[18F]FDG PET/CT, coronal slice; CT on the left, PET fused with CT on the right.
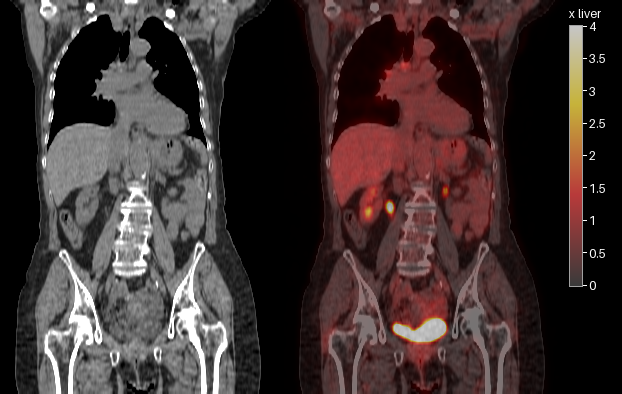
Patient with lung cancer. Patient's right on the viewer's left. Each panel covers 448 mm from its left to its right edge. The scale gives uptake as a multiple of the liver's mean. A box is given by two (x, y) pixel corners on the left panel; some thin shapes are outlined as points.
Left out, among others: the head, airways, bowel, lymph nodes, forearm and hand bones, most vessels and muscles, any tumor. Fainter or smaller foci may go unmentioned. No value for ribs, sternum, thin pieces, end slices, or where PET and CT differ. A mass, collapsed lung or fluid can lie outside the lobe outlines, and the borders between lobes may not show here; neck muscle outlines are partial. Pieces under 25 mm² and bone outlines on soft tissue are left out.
The plane lies in the middle of the trunk.
[{"structure": "left adrenal gland", "location": "(153, 163)-(157, 171)"}, {"structure": "urinary bladder", "location": "(115, 319)-(160, 340)", "uptake": "peak above 4 times the liver's mean, the top of the scale"}, {"structure": "left kidney", "location": "(169, 188)-(176, 193)"}, {"structure": "right kidney", "location": "(75, 184)-(98, 227)", "uptake": "mean uptake 1.4 times the liver's"}, {"structure": "liver", "location": "(46, 122)-(114, 205) and (122, 141)-(129, 155)", "uptake": "here 1.0 times the whole liver's mean"}, {"structure": "left lower lobe", "location": "(188, 125)-(205, 143)"}, {"structure": "right lower lobe", "location": "outline (108, 103) (113, 103) (114, 106) (114, 115) (109, 124) (97, 124) (96, 121) (73, 121) (72, 124) (65, 124) (64, 127) (56, 130) (48, 146) (54, 109) (105, 109)", "uptake": "mean uptake 0.3 times the liver's"}, {"structure": "right middle lobe", "location": "(54, 91)-(107, 108)", "uptake": "mean uptake 0.3 times the liver's"}, {"structure": "left upper lobe", "location": "(139, 19)-(199, 124)", "uptake": "mean uptake 0.2 times the liver's"}, {"structure": "right upper lobe", "location": "(55, 16)-(119, 96)", "uptake": "mean uptake 0.2 times the liver's"}, {"structure": "pancreas", "location": "(169, 169)-(180, 174)"}, {"structure": "spleen", "location": "(201, 153)-(206, 165)"}, {"structure": "stomach", "location": "(149, 138)-(182, 165)", "uptake": "mean uptake 0.9 times the liver's"}, {"structure": "myocardium", "location": "outline (159, 100) (168, 100) (169, 103) (174, 103) (175, 106) (179, 106) (182, 109) (185, 127) (181, 133) (174, 133) (173, 137) (160, 137) (159, 133) (152, 133) (151, 130) (147, 130) (147, 125) (156, 128) (157, 131) (175, 131) (178, 127) (179, 119) (177, 113) (174, 112) (173, 108) (169, 108) (168, 105) (161, 105)"}, {"structure": "left atrium", "location": "(117, 91)-(157, 121)", "uptake": "mean uptake 0.7 times the liver's"}, {"structure": "right atrium", "location": "(119, 113)-(129, 124)"}, {"structure": "left ventricle", "location": "(149, 103)-(178, 130)", "uptake": "mean uptake 0.8 times the liver's"}, {"structure": "aorta", "location": "(130, 141)-(148, 183) and (132, 41)-(149, 55)", "uptake": "mean uptake 0.8 times the liver's"}, {"structure": "left iliac vein", "location": "outline (150, 266) (152, 266) (152, 268) (155, 269) (155, 271) (160, 275) (162, 284) (165, 288) (164, 296) (159, 290) (156, 281) (152, 277)"}, {"structure": "right iliac vein", "location": "(106, 272)-(113, 293)"}, {"structure": "inferior vena cava", "location": "(108, 119)-(131, 190)", "uptake": "mean uptake 0.8 times the liver's"}, {"structure": "pulmonary artery", "location": "(103, 63)-(149, 90)", "uptake": "mean uptake 0.8 times the liver's"}, {"structure": "left gluteus medius", "location": "(199, 253)-(229, 324)", "uptake": "mean uptake 0.3 times the liver's"}, {"structure": "right gluteus medius", "location": "(37, 256)-(66, 334)", "uptake": "mean uptake 0.3 times the liver's"}, {"structure": "left gluteus minimus", "location": "outline (194, 275) (198, 275) (201, 296) (212, 313) (212, 321) (208, 321) (196, 302) (193, 293)", "uptake": "mean uptake 0.3 times the liver's"}, {"structure": "right gluteus minimus", "location": "outline (69, 281) (72, 281) (74, 288) (74, 305) (66, 324) (62, 324) (61, 327) (54, 327) (65, 315)"}, {"structure": "left iliopsoas", "location": "outline (154, 216) (158, 216) (165, 237) (171, 247) (173, 271) (179, 272) (181, 266) (189, 259) (189, 256) (191, 260) (190, 268) (184, 280) (181, 281) (181, 284) (173, 293) (169, 290) (163, 272) (155, 259) (153, 246)", "uptake": "mean uptake 0.2 times the liver's"}, {"structure": "right iliopsoas", "location": "outline (114, 206) (116, 206) (117, 215) (113, 243) (111, 244) (107, 265) (102, 274) (99, 275) (96, 290) (92, 296) (86, 290) (82, 281) (79, 280) (73, 263) (77, 263) (79, 268) (83, 272) (87, 272) (91, 278) (95, 277) (92, 265) (93, 256) (100, 235)", "uptake": "mean uptake 0.3 times the liver's"}, {"structure": "left ilium and acetabulum", "location": "outline (196, 244) (203, 244) (204, 247) (204, 252) (201, 253) (200, 259) (196, 263) (192, 281) (193, 299) (201, 315) (186, 315) (181, 321) (177, 321) (173, 325) (173, 337) (168, 337) (173, 300) (177, 293) (177, 288) (182, 284) (194, 262)", "uptake": "mean uptake 0.2 times the liver's"}, {"structure": "left inferior pubic (ischiopubic) ramus", "location": "(152, 347)-(160, 362)"}, {"structure": "right ilium and acetabulum", "location": "outline (60, 250) (65, 250) (69, 256) (73, 271) (91, 297) (101, 335) (99, 343) (91, 340) (92, 335) (95, 334) (94, 330) (90, 330) (86, 324) (70, 321) (75, 302) (75, 285) (69, 269) (59, 255)", "uptake": "mean uptake 0.3 times the liver's"}, {"structure": "right inferior pubic (ischiopubic) ramus", "location": "(110, 350)-(118, 365)"}, {"structure": "sacrum", "location": "(117, 269)-(143, 277)"}, {"structure": "left clavicle", "location": "(166, 9)-(173, 18)"}, {"structure": "right clavicle", "location": "(86, 3)-(94, 12)"}, {"structure": "left femur", "location": "(177, 313)-(226, 393)", "uptake": "mean uptake 0.1 times the liver's"}, {"structure": "right femur", "location": "(45, 319)-(91, 393)", "uptake": "mean uptake 0.2 times the liver's"}, {"structure": "right humerus", "location": "(40, 0)-(55, 18)"}, {"structure": "vertebrae (parts of four levels)", "location": "(127, 188)-(150, 205) and (122, 210)-(151, 227) and (118, 228)-(149, 246) and (113, 247)-(146, 265)", "uptake": "mean uptake 0.5 times the liver's"}, {"structure": "right ribs", "location": "(87, 19)-(95, 24) and (72, 31)-(78, 37) and (62, 47)-(66, 55) and (54, 63)-(58, 68) and (51, 75)-(54, 80) and (50, 91)-(54, 99) and (49, 109)-(53, 121) and (45, 134)-(48, 143) and (43, 156)-(44, 168) and (49, 191)-(50, 199)"}, {"structure": "left ribs", "location": "(164, 22)-(172, 30) and (180, 38)-(185, 46) and (187, 53)-(191, 58) and (193, 66)-(197, 74) and (197, 81)-(201, 90) and (199, 97)-(203, 108) and (200, 119)-(204, 130) and (207, 141)-(210, 149) and (210, 163)-(212, 171)"}]
On PET there is increased uptake at (81, 206)-(86, 215), in or next to the right kidney (peak uptake 2.8 times the liver's mean).
A focus of increased uptake lies in the chest, near the midline, at (118, 63)-(122, 68); peak uptake 1.5 times the liver's mean.
Further areas of uptake in the abdomen or pelvis: (102, 200)-(109, 212) and (160, 188)-(162, 193); highest among them: peak above 4 times the liver's mean, the top of the scale.